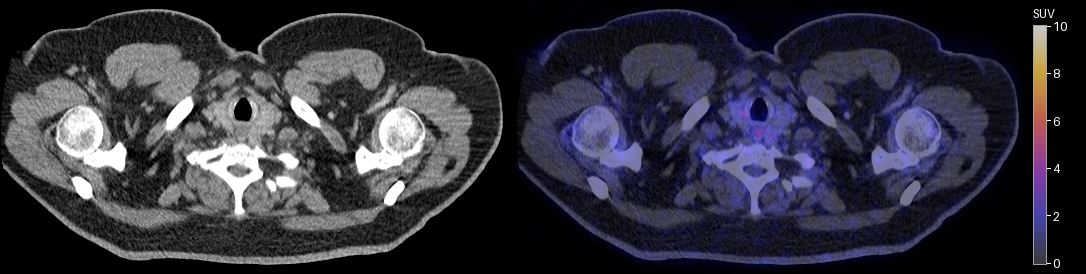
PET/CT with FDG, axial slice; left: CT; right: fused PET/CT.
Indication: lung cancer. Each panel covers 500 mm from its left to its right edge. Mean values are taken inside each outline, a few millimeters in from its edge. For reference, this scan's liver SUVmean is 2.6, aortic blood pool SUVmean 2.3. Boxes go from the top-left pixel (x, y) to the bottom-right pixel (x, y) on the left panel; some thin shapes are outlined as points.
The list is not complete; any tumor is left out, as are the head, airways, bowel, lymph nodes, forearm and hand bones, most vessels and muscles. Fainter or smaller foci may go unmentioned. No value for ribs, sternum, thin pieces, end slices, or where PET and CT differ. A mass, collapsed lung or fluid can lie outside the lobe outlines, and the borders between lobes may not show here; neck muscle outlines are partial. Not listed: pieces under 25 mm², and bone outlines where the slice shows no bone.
The slice passes through the thoracic inlet.
The left lobe of the thyroid is at (256, 108) to (272, 132), mean SUV 1.5, below the liver. The right lobe of the thyroid is at (215, 105) to (231, 129). Left paraspinal muscles (244, 184) to (276, 213): mean SUV 0.9. The right paraspinal muscles are at (198, 177) to (230, 207), mean SUV 0.9. Left clavicle (291, 97) to (320, 127): mean SUV 1.0. Right clavicle (165, 97) to (193, 130): mean SUV 0.9. The left humerus is at (379, 108) to (424, 159), mean SUV 1.1. Right humerus (56, 106) to (102, 158): mean SUV 1.1. Left scapula, (356, 146) to (403, 172) and (384, 181) to (403, 204), mean SUV 1.1. Right scapula (81, 143) to (125, 170) and (72, 177) to (92, 198): mean SUV 1.2. The vertebrae (parts of two levels) are at outline (237, 145) (253, 150) (257, 169) (262, 171) (262, 175) (252, 179) (240, 193) (240, 213) (235, 212) (237, 200) (231, 185) (219, 173) (201, 167) (203, 162) (217, 162) (228, 148) and (266, 180) to (274, 190), mean SUV 1.2. The right rib is at (188, 148) to (222, 163). Left ribs: (278, 154) to (297, 167) and (275, 176) to (293, 185).